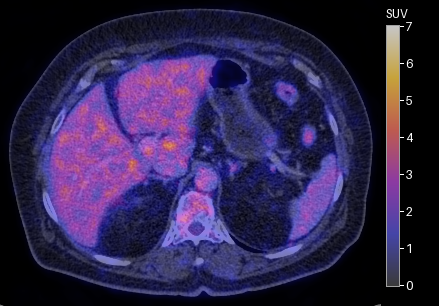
18F-FDG PET/CT, transverse slice; PET fused with CT.
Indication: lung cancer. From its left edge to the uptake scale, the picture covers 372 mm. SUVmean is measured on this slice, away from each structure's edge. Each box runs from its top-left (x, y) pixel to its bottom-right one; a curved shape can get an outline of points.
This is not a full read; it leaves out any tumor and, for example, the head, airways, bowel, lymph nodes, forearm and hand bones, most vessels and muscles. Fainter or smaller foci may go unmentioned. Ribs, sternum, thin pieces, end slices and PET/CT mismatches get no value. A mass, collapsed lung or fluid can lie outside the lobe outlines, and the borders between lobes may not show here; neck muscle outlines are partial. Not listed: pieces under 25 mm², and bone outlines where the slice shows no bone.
Abdominal level.
[{"structure": "left adrenal gland", "location": "(226, 159) to (236, 178)"}, {"structure": "right adrenal gland", "location": "(148, 174) to (173, 184)"}, {"structure": "right kidney", "location": "(134, 197) to (142, 207)"}, {"structure": "liver", "location": "(48, 54) to (216, 246)", "uptake": "SUVmean about 2.7"}, {"structure": "spleen", "location": "(289, 154) to (334, 238)", "uptake": "SUVmean about 2.0, below the liver"}, {"structure": "stomach", "location": "(205, 57) to (276, 159)", "uptake": "SUVmean about 0.8, well below the liver"}, {"structure": "aorta", "location": "(194, 168) to (217, 190)", "uptake": "SUVmean about 2.4, similar to the liver"}, {"structure": "inferior vena cava", "location": "(154, 156) to (187, 176)", "uptake": "SUVmean about 2.1, below the liver"}, {"structure": "portal and splenic vein", "location": "outline (268, 151) (278, 157) (286, 167) (292, 170) (299, 170) (304, 175) (297, 178) (292, 176) (291, 173) (280, 172) (266, 155) and (137, 136) to (157, 150)"}, {"structure": "left deep back muscles", "location": "(202, 245) to (256, 275)", "uptake": "SUVmean about 0.8"}, {"structure": "right deep back muscles", "location": "(140, 245) to (191, 276)", "uptake": "SUVmean about 0.8"}, {"structure": "vertebrae (parts of two levels)", "location": "(173, 192) to (221, 243) and (196, 259) to (202, 264)", "uptake": "SUVmean about 2.5"}, {"structure": "right ribs", "location": "(80, 80) to (88, 86) and (52, 110) to (65, 132) and (43, 190) to (56, 221) and (162, 223) to (176, 246) and (94, 254) to (128, 264)"}, {"structure": "left ribs", "location": "(311, 74) to (319, 86) and (329, 113) to (336, 133) and (335, 173) to (342, 198) and (217, 220) to (233, 243) and (266, 245) to (301, 256)"}]